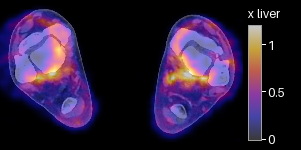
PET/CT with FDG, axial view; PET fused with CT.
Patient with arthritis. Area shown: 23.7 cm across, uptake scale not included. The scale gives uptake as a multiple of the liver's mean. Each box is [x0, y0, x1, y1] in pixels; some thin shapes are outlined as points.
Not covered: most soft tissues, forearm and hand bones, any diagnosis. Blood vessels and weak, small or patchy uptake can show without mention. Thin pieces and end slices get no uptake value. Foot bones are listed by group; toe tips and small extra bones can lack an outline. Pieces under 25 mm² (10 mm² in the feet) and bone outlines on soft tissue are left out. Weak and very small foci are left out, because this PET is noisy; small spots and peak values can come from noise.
The slice passes through the ankles or feet.
Structures:
- Left fibula: [208, 58, 229, 85]; mean uptake 0.3 times the liver's
- Right fibula: [15, 53, 37, 82]; mean uptake 0.3 times the liver's
- Left tibia: [171, 27, 223, 58]; mean uptake 0.5 times the liver's
- Right tibia: [18, 23, 69, 54]; mean uptake 0.6 times the liver's
- Left tarsal bones: [181, 43, 216, 78] and [171, 106, 184, 118]; mean uptake 0.3 times the liver's
- Right tarsal bones: [27, 36, 64, 72] and [62, 98, 75, 112]; mean uptake 0.4 times the liver's